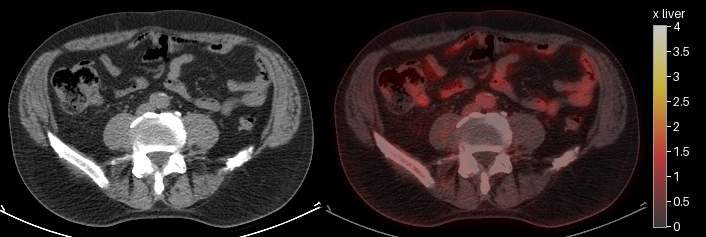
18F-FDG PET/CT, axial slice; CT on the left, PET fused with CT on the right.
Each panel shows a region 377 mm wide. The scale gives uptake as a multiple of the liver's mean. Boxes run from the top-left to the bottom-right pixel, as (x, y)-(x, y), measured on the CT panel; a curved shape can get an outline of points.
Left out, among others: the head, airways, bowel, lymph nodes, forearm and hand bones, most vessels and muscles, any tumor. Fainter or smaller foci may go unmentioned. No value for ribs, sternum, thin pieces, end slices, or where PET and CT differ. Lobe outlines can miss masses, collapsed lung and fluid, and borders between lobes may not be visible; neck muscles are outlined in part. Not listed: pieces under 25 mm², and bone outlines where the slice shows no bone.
Lower abdomen, at the iliac crests.
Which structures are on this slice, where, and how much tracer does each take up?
On this slice:
Aorta: (156, 94)-(166, 105)
Inferior vena cava: (139, 104)-(151, 112)
Left deep back muscles: (166, 174)-(220, 206); mean uptake 0.3 times the liver's
Right deep back muscles: (110, 173)-(153, 207); mean uptake 0.4 times the liver's
Right gluteus medius: (63, 164)-(83, 177)
Left psoas: (185, 114)-(216, 149); mean uptake 0.3 times the liver's
Right psoas: (105, 114)-(131, 149); mean uptake 0.5 times the liver's
Left ilium: (227, 149)-(250, 168)
Right ilium: outline (50, 136) (94, 164) (105, 178) (105, 186) (101, 187) (81, 168) (60, 156) (51, 145); mean uptake 0.6 times the liver's
Vertebrae (parts of two levels): (133, 113)-(185, 152) and outline (134, 148) (147, 151) (145, 156) (149, 162) (141, 166) (139, 177) (133, 173) (134, 162) (132, 159) (113, 163) (115, 159) (132, 155) and (169, 154)-(185, 172) and (164, 164)-(180, 173) and (141, 165)-(150, 172) and (155, 176)-(163, 191)